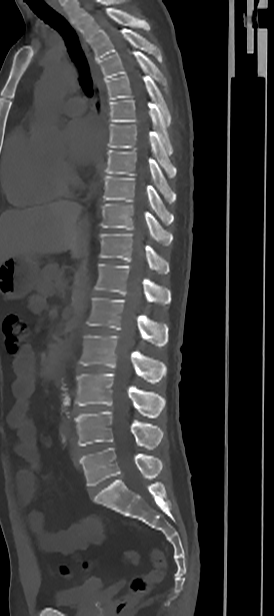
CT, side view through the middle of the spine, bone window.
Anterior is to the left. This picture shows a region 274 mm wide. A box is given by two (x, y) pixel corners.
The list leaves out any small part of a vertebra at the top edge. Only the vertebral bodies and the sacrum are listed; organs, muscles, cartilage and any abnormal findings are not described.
T1 at (67, 0)-(82, 18) (cut by the top edge). The T2 vertebra is at (78, 15)-(98, 35). The T3 vertebra is at (92, 32)-(112, 55). The T4 vertebra is at (100, 53)-(122, 75). T5: (107, 75)-(130, 97). T6 at (111, 99)-(135, 119). The T7 vertebra is at (110, 124)-(136, 145). T8 at (107, 150)-(136, 171). The T9 vertebra is at (105, 176)-(135, 199). The T10 vertebra is at (102, 202)-(133, 226). The T11 vertebra is at (100, 232)-(132, 257). T12: (98, 262)-(129, 291). The L1 vertebra is at (89, 296)-(122, 326). L2: (81, 334)-(116, 363). The L3 vertebra is at (77, 372)-(113, 403). L4 at (77, 411)-(112, 443). The L5 vertebra is at (81, 448)-(119, 483). Sacrum and coccyx at (94, 478)-(185, 603).